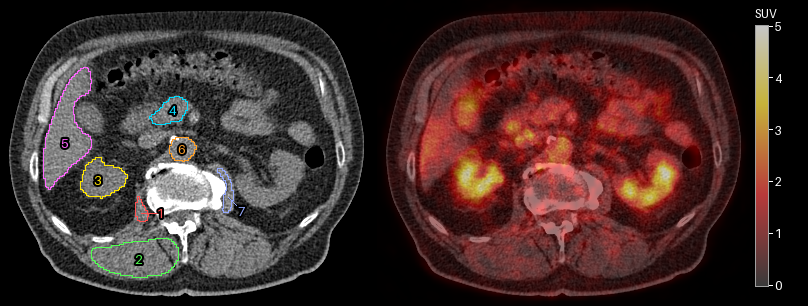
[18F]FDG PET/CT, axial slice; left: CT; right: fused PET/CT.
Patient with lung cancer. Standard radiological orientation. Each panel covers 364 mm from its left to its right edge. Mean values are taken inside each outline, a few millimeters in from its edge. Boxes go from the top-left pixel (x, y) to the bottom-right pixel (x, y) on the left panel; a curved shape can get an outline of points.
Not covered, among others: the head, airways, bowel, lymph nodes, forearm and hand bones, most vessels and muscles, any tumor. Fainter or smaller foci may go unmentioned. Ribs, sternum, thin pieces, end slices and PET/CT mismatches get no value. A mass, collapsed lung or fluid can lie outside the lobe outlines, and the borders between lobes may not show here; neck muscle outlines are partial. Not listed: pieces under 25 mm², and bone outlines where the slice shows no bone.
Abdominal level.
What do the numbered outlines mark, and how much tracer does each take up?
1: right psoas muscle
2: right paraspinal muscles, mean SUV 0.7
3: right kidney, mean SUV 3.4
4: pancreas, mean SUV 1.7
5: liver, mean SUV 1.4
6: aorta, mean SUV 2.3
7: left psoas muscle
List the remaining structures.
Gallbladder: (75, 102) to (102, 132); mean SUV 2.3
Left kidney: (235, 150) to (304, 207); mean SUV 3.0
IVC: (139, 130) to (164, 147); mean SUV 2.3
Left paraspinal muscles: (192, 227) to (270, 273); mean SUV 0.7
Vertebrae (parts of two levels): outline (166, 164) (191, 165) (200, 173) (205, 171) (213, 184) (213, 192) (211, 182) (202, 173) (202, 180) (195, 181) (172, 172) (171, 167) (164, 167) and (146, 190) to (204, 213) and (194, 213) to (199, 224) and outline (188, 221) (193, 222) (194, 230) (187, 234) (187, 260) (183, 261) (182, 239) (178, 233) (169, 232) (165, 224) (178, 224) (182, 227); mean SUV 1.0
Right ribs: (31, 151) to (37, 178) and (52, 216) to (68, 232) and (92, 238) to (111, 241)
Left ribs: (336, 142) to (344, 164) and (300, 211) to (318, 226)
Increased uptake in or close to the left kidney lies at (282, 167) to (292, 180); SUV up to 4.8 here. On PET there is increased uptake at (85, 167) to (95, 182) and (101, 176) to (114, 191), in or next to the right kidney (brightest of these: SUV up to 4.7 here).